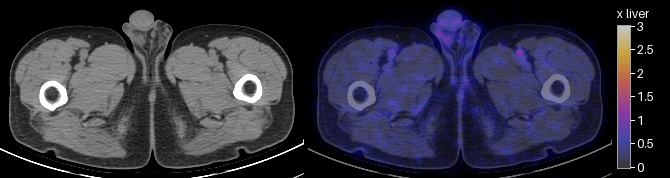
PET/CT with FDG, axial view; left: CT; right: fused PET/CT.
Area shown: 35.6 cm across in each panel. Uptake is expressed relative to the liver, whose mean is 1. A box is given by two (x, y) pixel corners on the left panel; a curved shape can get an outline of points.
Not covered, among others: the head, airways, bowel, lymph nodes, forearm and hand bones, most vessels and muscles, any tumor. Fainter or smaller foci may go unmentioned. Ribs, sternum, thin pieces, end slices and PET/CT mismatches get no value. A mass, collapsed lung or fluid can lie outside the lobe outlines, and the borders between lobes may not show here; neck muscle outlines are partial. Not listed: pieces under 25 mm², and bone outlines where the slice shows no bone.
Level of the upper thighs, below the pelvic bones.
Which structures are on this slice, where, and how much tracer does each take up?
Structures:
Left gluteus maximus: (192, 110)-(266, 150); mean uptake 0.2 times the liver's
Right gluteus maximus: (37, 115)-(119, 155); mean uptake 0.3 times the liver's
Left femur: (233, 74)-(261, 103); mean uptake 0.2 times the liver's
Right femur: (39, 80)-(67, 110); mean uptake 0.3 times the liver's